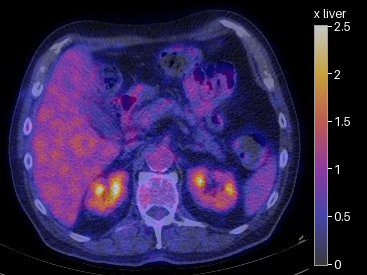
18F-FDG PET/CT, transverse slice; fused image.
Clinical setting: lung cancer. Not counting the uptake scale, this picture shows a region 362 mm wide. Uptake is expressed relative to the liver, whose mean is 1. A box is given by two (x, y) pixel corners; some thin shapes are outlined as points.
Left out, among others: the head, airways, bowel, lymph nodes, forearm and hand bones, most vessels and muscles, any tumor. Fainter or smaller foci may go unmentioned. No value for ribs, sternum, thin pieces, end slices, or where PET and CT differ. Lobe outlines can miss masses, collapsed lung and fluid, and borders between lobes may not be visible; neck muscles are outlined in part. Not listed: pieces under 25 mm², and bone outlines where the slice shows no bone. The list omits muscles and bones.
The slice passes through the abdomen.
On this slice:
Left adrenal: (180, 144)-(203, 150)
Gallbladder: (87, 99)-(108, 129)
Left kidney: (187, 167)-(236, 211); about 1.3 x liver
Right kidney: (85, 171)-(129, 214); about 1.6 x liver
Liver: (31, 48)-(120, 226); mean uptake on this slice 1.1 times the whole liver's mean
Pancreas: (134, 98)-(194, 125) and (194, 128)-(223, 158); about 0.7 x liver
Spleen: (244, 158)-(276, 214); about 0.8 x liver
Stomach with its contents: (128, 84)-(157, 101); about 0.6 x liver
Aorta: (146, 146)-(172, 171); about 0.9 x liver
IVC: (125, 141)-(138, 152)
Portal or splenic vein: (141, 116)-(158, 125) and (177, 119)-(188, 133)
On PET there is increased uptake at (197, 177)-(203, 184) and (227, 187)-(231, 192), in or next to the left kidney (brightest of these: peak above the display maximum of 2.5 x liver). Increased uptake in or close to the right kidney lies at (96, 186)-(102, 193) and (110, 181)-(119, 197); brightest of these: peak above the display maximum of 2.5 x liver.